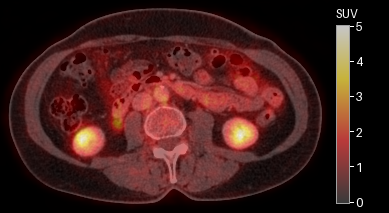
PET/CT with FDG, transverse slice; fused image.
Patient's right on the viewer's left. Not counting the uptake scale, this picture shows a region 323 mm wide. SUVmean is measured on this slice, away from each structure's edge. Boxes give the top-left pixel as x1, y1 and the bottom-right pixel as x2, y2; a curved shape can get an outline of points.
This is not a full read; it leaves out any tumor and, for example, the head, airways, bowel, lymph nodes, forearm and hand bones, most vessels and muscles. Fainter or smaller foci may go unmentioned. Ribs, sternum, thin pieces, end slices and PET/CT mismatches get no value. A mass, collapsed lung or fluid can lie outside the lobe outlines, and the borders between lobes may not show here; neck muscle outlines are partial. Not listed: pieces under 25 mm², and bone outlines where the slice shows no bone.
Abdomen.
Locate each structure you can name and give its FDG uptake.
Left kidney x1=223 y1=117 x2=257 y2=147: SUVmean 3.1. Right kidney x1=73 y1=127 x2=103 y2=155: SUVmean 3.0. Aorta: x1=153 y1=87 x2=168 y2=101. Inferior vena cava x1=132 y1=93 x2=151 y2=110: SUVmean 1.7. The left deep back muscles are at x1=178 y1=150 x2=232 y2=189, SUVmean 0.7. Right deep back muscles x1=109 y1=159 x2=166 y2=192: SUVmean 0.8. Left psoas x1=190 y1=110 x2=211 y2=139: SUVmean 0.8. Right psoas x1=124 y1=113 x2=142 y2=146: SUVmean 0.9. Vertebra, x1=144 y1=107 x2=185 y2=138 and outline 183,145 185,152 180,153 174,163 176,181 172,183 167,163 163,158 153,155 153,151 163,150 169,153, SUVmean 1.5.
On PET there is increased uptake at x1=236 y1=129 x2=244 y2=139, in or next to the left kidney (peak SUV 4.9 in this picture). On PET there is increased uptake at x1=79 y1=134 x2=86 y2=143, in or next to the right kidney (peak SUV 4.8 in this picture).